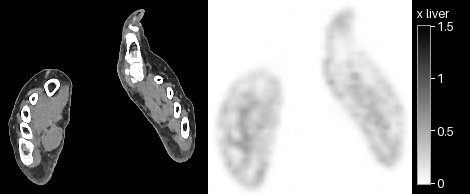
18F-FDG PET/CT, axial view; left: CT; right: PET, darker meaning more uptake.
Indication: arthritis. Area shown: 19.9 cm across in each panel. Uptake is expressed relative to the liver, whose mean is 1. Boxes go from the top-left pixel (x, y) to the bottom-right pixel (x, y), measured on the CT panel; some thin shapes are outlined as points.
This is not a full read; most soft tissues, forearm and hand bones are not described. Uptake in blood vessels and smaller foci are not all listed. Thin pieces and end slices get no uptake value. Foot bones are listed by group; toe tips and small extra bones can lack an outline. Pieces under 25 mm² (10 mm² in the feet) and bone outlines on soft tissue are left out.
The slice passes through the ankles or feet.
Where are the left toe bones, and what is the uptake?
At (125, 26) to (141, 62); about 0.1 x liver.
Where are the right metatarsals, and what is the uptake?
At (19, 93) to (38, 164) and (44, 78) to (60, 97); about 0.2 x liver.
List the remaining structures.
Left metatarsals: outline (154, 75) (161, 76) (164, 83) (172, 89) (176, 101) (189, 121) (187, 140) (182, 137) (180, 122) (174, 115) (173, 102) (168, 97) (167, 89) (154, 80) and (125, 61) to (144, 82); about 0.2 x liver